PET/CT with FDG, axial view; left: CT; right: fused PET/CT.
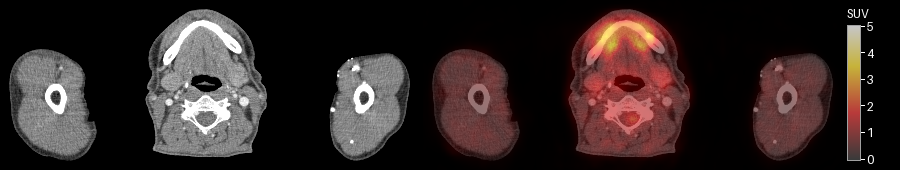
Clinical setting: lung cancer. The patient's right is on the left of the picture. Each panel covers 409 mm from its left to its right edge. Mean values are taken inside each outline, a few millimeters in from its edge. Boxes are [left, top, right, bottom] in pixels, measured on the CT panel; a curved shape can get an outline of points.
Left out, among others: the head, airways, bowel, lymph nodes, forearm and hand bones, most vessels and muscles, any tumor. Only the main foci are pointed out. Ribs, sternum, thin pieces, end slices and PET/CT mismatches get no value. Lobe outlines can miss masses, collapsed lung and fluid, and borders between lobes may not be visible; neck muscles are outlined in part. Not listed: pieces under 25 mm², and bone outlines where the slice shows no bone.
Level of the middle cervical spine.
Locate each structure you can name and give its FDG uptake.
Left humerus [354, 82, 373, 113]: SUVmean about 0.5. Right humerus, [45, 83, 66, 113], SUVmean about 0.5. Cervical vertebra, [182, 96, 230, 133], SUVmean about 1.4.
Focal uptake at the level of the middle of the neck, over 4 cm in front of the spine, at [174, 23, 195, 52]: peak SUV 3.6 in this picture. Focal uptake at the level of the middle of the neck, over 4 cm in front of the spine, at [198, 23, 230, 49]: peak SUV 3.6 in this picture.